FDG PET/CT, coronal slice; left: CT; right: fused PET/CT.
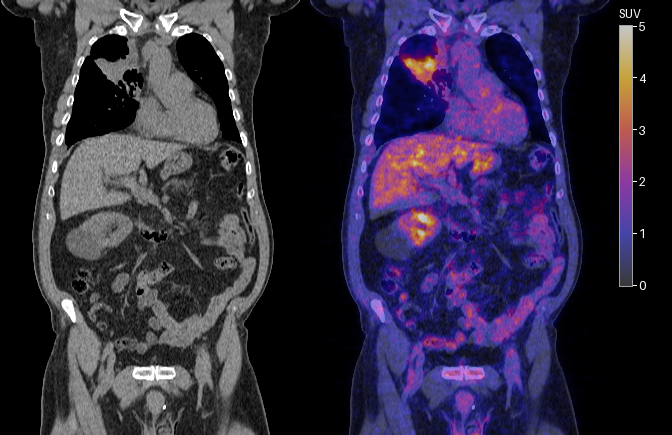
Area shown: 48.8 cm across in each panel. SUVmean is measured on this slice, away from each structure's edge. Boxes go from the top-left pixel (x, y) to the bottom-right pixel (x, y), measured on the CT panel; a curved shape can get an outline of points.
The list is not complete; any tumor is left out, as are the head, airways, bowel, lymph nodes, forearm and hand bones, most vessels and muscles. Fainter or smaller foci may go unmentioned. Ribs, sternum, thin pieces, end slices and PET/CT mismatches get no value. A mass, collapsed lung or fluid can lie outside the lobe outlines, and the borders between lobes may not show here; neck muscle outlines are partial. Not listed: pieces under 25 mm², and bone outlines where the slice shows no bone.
The plane lies in the middle of the trunk.
| Structure | Location | Uptake |
|---|---|---|
| right kidney | (82, 212) to (131, 246) | SUVmean 2.6 |
| liver | (60, 135) to (183, 218) and (139, 169) to (146, 183) | SUVmean 2.4 |
| left upper lobe | outline (187, 34) (203, 37) (222, 64) (227, 84) (231, 117) (234, 120) (234, 126) (240, 141) (233, 138) (224, 138) (223, 131) (220, 128) (220, 120) (218, 119) (218, 109) (212, 97) (188, 76) (178, 57) (178, 49) (176, 48) (178, 39) | SUVmean 0.5 |
| pancreas | (166, 172) to (195, 192) | SUVmean 1.0 |
| stomach | (160, 150) to (191, 179) | SUVmean 2.7; in or next to it: peak SUV 4.5 in this picture |
| myocardium | (173, 99) to (219, 143) | SUVmean 1.9 |
| right atrium | (134, 97) to (166, 138) | SUVmean 1.5 |
| left ventricle | (187, 107) to (213, 140) and (176, 105) to (182, 111) | SUVmean 1.5 |
| right ventricle | (163, 112) to (182, 141) | SUVmean 1.3 |
| aorta | (149, 49) to (175, 108) | SUVmean 1.6 |
| left external iliac or femoral artery | (200, 347) to (210, 370) | - |
| right external iliac or femoral artery | outline (110, 341) (112, 345) (111, 350) (106, 354) (102, 362) (102, 374) (99, 374) (99, 367) (101, 363) (100, 360) (103, 349) | - |
| left femoral vein | (195, 356) to (203, 378) | SUVmean 1.3 |
| right external iliac or femoral vein | (104, 351) to (114, 381) | SUVmean 1.3 |
| portal and splenic vein | outline (119, 176) (134, 176) (136, 183) (145, 191) (156, 195) (158, 201) (153, 203) (145, 200) (130, 186) (117, 183) and (162, 195) to (168, 201) and (104, 174) to (109, 181) | SUVmean 1.2 |
| main pulmonary artery | (170, 73) to (193, 100) | SUVmean 1.5 |
| left iliopsoas | (218, 321) to (231, 357) | SUVmean 0.7 |
| right iliopsoas | (74, 317) to (100, 374) | SUVmean 0.8 |
| left pubic bone | (155, 366) to (175, 380) | SUVmean 2.0 |
| right pubic bone | (132, 366) to (153, 380) | SUVmean 2.0 |
| right ilium | (62, 298) to (74, 321) | SUVmean 1.7 |
| left clavicle | (159, 13) to (176, 31) | SUVmean 1.3 |
| right clavicle | (120, 9) to (141, 31) | SUVmean 1.5 |
| right ribs | (110, 26) to (126, 35) and (89, 37) to (95, 44) and (77, 58) to (83, 66) and (72, 75) to (78, 85) and (68, 96) to (72, 106) and (62, 114) to (69, 123) and (56, 135) to (62, 143) and (52, 161) to (55, 171) and (49, 186) to (53, 194) | - |
| left ribs | (179, 26) to (191, 35) and (204, 34) to (210, 40) and (217, 52) to (222, 61) and (225, 69) to (231, 80) and (228, 90) to (234, 100) and (232, 111) to (238, 121) and (240, 133) to (246, 145) and (246, 161) to (250, 173) and (248, 189) to (253, 196) | - |
Increased uptake in or close to the right kidney lies at (108, 231) to (115, 237) and (109, 214) to (122, 224); highest among them: peak above SUV 5, the top of the scale.
There is a focus of increased uptake in the chest, right of the midline (peak above SUV 5, the top of the scale), at (95, 56) to (126, 74).